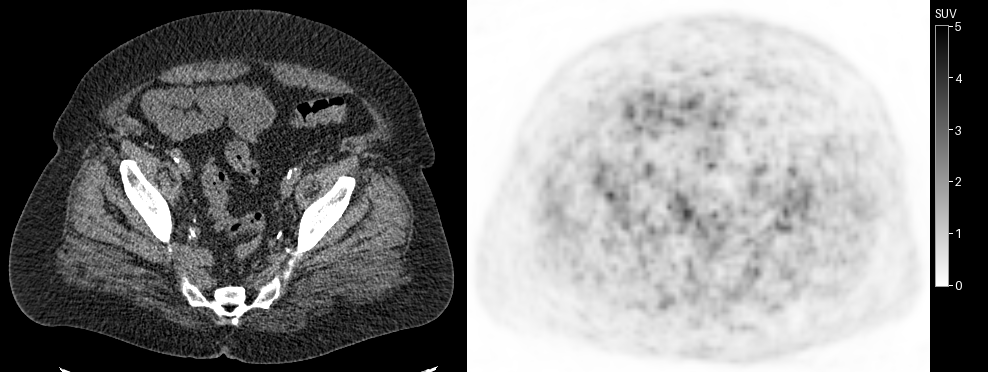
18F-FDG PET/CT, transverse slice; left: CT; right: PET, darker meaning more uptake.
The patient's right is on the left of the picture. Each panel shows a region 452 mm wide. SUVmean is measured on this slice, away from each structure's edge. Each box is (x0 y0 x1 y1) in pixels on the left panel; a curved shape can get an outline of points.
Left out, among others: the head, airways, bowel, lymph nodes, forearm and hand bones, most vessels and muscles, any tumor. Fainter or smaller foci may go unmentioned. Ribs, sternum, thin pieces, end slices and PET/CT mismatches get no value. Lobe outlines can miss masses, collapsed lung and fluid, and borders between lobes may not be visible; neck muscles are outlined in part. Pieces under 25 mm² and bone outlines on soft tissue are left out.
The slice passes through the pelvis.
Left iliac artery at (287 168 302 180). Right iliac artery: (170 149 182 160). The left iliac vein is at (281 178 294 196). Right iliac vein: (178 158 189 174). The left gluteus maximus is at (273 254 402 325), SUVmean 0.8. Right gluteus maximus, (58 237 185 322), SUVmean 0.8. Left gluteus medius (316 186 406 260): SUVmean 1.0. Right gluteus medius, (72 168 128 243) and (135 241 152 256), SUVmean 1.2. Left gluteus minimus, outline 369,178 379,181 380,188 369,201 365,213 336,239 330,239 330,232 350,207 360,184, SUVmean 1.1. Right gluteus minimus, outline 103,160 114,164 123,194 148,230 141,231 130,225 110,202 99,168, SUVmean 0.8. Left iliopsoas (295 155 357 203): SUVmean 1.2. Right iliopsoas (121 141 177 199): SUVmean 1.2. Left ilium outline 343,175 354,180 345,210 323,236 295,257 290,265 295,257 293,252 298,250 304,212: SUVmean 1.8. The right ilium is at (119 160 171 242), SUVmean 1.8. Sacrum outline 184,278 207,301 215,299 216,289 232,286 243,288 243,302 249,306 261,289 275,278 279,280 279,294 268,308 249,308 237,318 237,324 233,324 231,316 223,314 220,317 206,305 190,304 183,293: SUVmean 1.3.